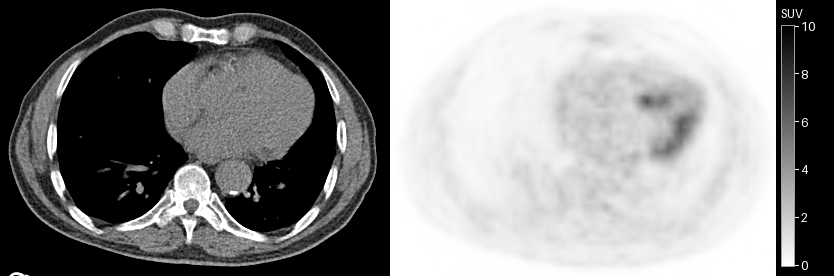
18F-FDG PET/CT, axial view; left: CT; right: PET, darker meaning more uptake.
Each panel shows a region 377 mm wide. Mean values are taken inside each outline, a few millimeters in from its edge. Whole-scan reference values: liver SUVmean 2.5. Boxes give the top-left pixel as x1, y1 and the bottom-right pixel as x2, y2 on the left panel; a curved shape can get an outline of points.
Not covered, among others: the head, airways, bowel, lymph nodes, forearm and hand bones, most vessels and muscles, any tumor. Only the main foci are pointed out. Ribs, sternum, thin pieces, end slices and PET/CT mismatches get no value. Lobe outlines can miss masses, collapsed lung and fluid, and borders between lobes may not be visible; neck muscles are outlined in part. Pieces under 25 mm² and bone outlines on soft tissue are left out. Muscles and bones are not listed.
The slice passes through the chest.
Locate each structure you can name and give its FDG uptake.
The left lower lobe is at x1=226 y1=147 x2=334 y2=232, SUVmean 0.9, well below the liver. Right lower lobe x1=57 y1=93 x2=187 y2=223: SUVmean 0.7, well below the liver. Right middle lobe, x1=61 y1=33 x2=194 y2=127, SUVmean 0.4, well below the liver. Left upper lobe, outline 280,42 304,56 324,77 333,107 334,150 319,146 292,149 311,127 317,97 306,74 283,52, SUVmean 0.6, well below the liver. The myocardium is at outline 289,73 310,84 314,93 313,119 307,132 287,152 276,156 258,155 255,148 277,144 300,124 306,110 305,93 294,83 281,84 259,99 244,98 241,90 269,77, SUVmean 3.5, above the liver. Left atrium, x1=184 y1=117 x2=254 y2=156, SUVmean 1.8, below the liver. Right atrium x1=161 y1=62 x2=202 y2=132: SUVmean 1.9, below the liver. Left ventricle, x1=226 y1=84 x2=305 y2=147, SUVmean 3.1, above the liver. The right ventricle is at x1=228 y1=51 x2=288 y2=87, SUVmean 1.6, below the liver. Aorta x1=215 y1=160 x2=251 y2=195 and x1=203 y1=73 x2=231 y2=106: SUVmean 1.8, below the liver.